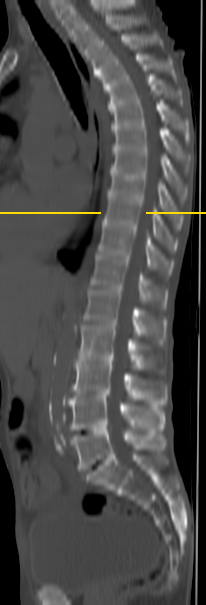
The yellow line on this side view shows where the following axial slice lies.
The slice is at T10.
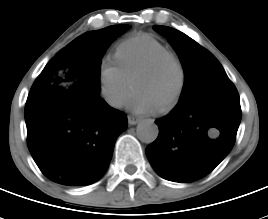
CT, axial slice, soft-tissue window.
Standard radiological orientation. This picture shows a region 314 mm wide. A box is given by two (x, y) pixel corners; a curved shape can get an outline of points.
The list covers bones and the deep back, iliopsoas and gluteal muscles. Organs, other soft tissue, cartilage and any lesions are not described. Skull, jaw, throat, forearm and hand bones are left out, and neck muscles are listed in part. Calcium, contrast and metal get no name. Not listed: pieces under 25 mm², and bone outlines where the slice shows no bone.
[{"structure": "part of T9", "location": "(129, 184)-(133, 197)"}, {"structure": "T10", "location": "(107, 135)-(154, 190)"}, {"structure": "left rib 5", "location": "(192, 33)-(200, 42)"}, {"structure": "left rib 6", "location": "(224, 66)-(235, 82)"}, {"structure": "left rib 7", "location": "(240, 94)-(248, 112)"}, {"structure": "left rib 8", "location": "(236, 124)-(243, 142)"}, {"structure": "left rib 9", "location": "(204, 158)-(228, 182)"}, {"structure": "left rib 10", "location": "(160, 179)-(184, 187)"}, {"structure": "right rib 6", "location": "(32, 59)-(46, 78)"}, {"structure": "right rib 7", "location": "(19, 89)-(26, 106)"}, {"structure": "right rib 8", "location": "(21, 121)-(26, 139)"}, {"structure": "right rib 9", "location": "(28, 157)-(42, 180)"}, {"structure": "right rib 10", "location": "(70, 182)-(100, 194) and (109, 164)-(113, 173)"}, {"structure": "sternum", "location": "(115, 12)-(143, 22)"}, {"structure": "left paraspinal muscles", "location": "(135, 184)-(176, 201)"}, {"structure": "right paraspinal muscles", "location": "(90, 185)-(128, 202)"}]